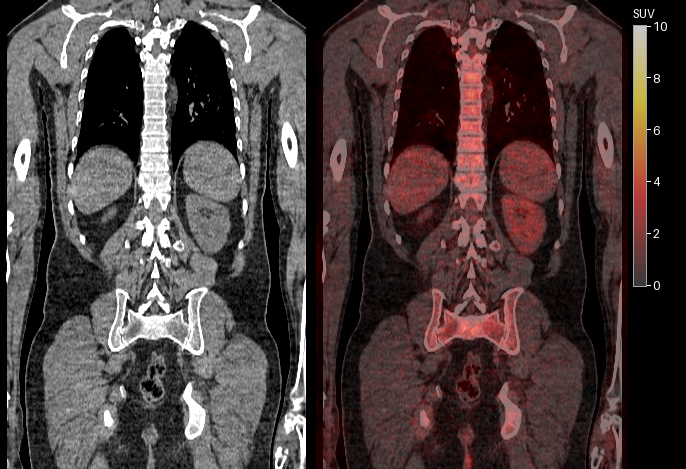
18F-FDG PET/CT, coronal slice; CT on the left, PET fused with CT on the right.
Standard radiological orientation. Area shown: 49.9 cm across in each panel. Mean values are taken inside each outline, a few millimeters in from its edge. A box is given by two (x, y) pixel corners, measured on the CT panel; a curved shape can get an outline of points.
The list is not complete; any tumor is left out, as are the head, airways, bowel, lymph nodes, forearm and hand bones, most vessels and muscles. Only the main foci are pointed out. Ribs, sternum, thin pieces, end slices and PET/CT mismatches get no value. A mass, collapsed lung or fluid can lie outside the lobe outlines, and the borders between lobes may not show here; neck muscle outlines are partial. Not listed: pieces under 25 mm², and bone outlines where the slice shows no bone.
The plane lies in the back part of the trunk.
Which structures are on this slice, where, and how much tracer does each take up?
| Structure | Location | Uptake |
|---|---|---|
| left kidney | (185, 193)-(229, 252) | SUVmean about 2.1 |
| right kidney | (101, 206)-(115, 220) | - |
| liver | (71, 148)-(131, 213) | SUVmean about 1.7 |
| left lower lobe | (171, 39)-(235, 168) | SUVmean about 0.7 |
| right lower lobe | (77, 68)-(142, 162) | SUVmean about 0.6 |
| left upper lobe | (179, 23)-(228, 82) | SUVmean about 0.5 |
| right upper lobe | (88, 30)-(138, 76) | SUVmean about 0.7 |
| spleen | (183, 143)-(239, 202) | SUVmean about 1.7 |
| aorta | (171, 81)-(178, 104) | - |
| left deep back muscles | (162, 253)-(189, 295) and (159, 0)-(179, 23) | SUVmean about 0.9 |
| right deep back muscles | (118, 248)-(148, 299) and (131, 0)-(152, 29) | SUVmean about 0.8 |
| left gluteus maximus | (214, 336)-(264, 468) | SUVmean about 0.6 |
| right gluteus maximus | (46, 315)-(105, 468) | SUVmean about 0.6 |
| left gluteus medius | (202, 295)-(232, 359) | SUVmean about 0.8 |
| right gluteus medius | (91, 291)-(115, 339) | SUVmean about 0.7 |
| left ilium | (185, 287)-(206, 354) | SUVmean about 2.1 |
| left hip bone | (183, 383)-(204, 438) | SUVmean about 1.8 |
| right ilium | (108, 289)-(128, 350) | SUVmean about 2.0 |
| right ischium | (104, 409)-(114, 427) | - |
| right hip bone | (120, 386)-(123, 397) | - |
| sacrum | (120, 310)-(189, 346) | SUVmean about 2.5 |
| left humerus | (282, 122)-(296, 168) | SUVmean about 1.0 |
| right humerus | (14, 139)-(29, 181) and (6, 212)-(12, 224) | SUVmean about 1.0 |
| left scapula | outline (252, 6) (258, 6) (259, 8) (255, 18) (246, 24) (245, 31) (250, 55) (248, 61) (245, 61) (246, 39) (238, 24) (219, 16) (201, 16) (200, 11) (209, 15) (221, 15) (229, 19) (238, 19) (239, 21) (246, 18) | SUVmean about 1.1 |
| right scapula | outline (62, 6) (71, 6) (78, 13) (94, 13) (95, 11) (105, 13) (106, 11) (111, 11) (108, 18) (104, 14) (91, 14) (74, 24) (65, 45) (66, 61) (64, 68) (60, 65) (60, 56) (72, 21) (64, 14) | SUVmean about 1.4 |
| vertebrae (parts of 18 levels) | (154, 6)-(157, 12) and (153, 17)-(159, 25) and (146, 19)-(177, 38) and (135, 21)-(143, 31) and (143, 38)-(152, 48) and (160, 38)-(168, 48) and (144, 53)-(166, 70) and (143, 71)-(165, 87) and (144, 88)-(165, 102) and (143, 105)-(165, 117) and (141, 120)-(166, 134) and (141, 137)-(167, 151) and (141, 154)-(168, 170) and (140, 173)-(170, 190) and (143, 193)-(170, 209) and (136, 218)-(152, 245) and (157, 218)-(168, 245) and (141, 233)-(145, 245) and (164, 234)-(170, 247) and (124, 240)-(128, 247) and (172, 240)-(182, 250) and (150, 244)-(163, 260) and (166, 257)-(170, 267) and (140, 259)-(142, 262) and (151, 265)-(158, 277) and (147, 283)-(163, 299) and (145, 302)-(149, 307) and (159, 302)-(165, 307) | SUVmean about 2.8 |
| right ribs | (99, 21)-(134, 29) and (90, 36)-(96, 44) and (135, 38)-(140, 44) and (85, 51)-(91, 61) and (140, 51)-(144, 61) and (80, 69)-(86, 82) and (141, 69)-(143, 76) and (79, 90)-(83, 100) and (77, 113)-(81, 121) and (72, 137)-(76, 151) and (68, 163)-(72, 177) and (68, 201)-(72, 213) and (80, 234)-(84, 243) | - |
| left ribs | (177, 19)-(184, 27) and (204, 21)-(217, 31) and (169, 39)-(174, 46) and (221, 41)-(227, 50) and (166, 54)-(169, 63) and (226, 58)-(231, 68) and (230, 79)-(235, 91) and (233, 98)-(239, 110) and (235, 118)-(239, 130) and (237, 139)-(241, 151) and (241, 165)-(243, 177) and (244, 199)-(246, 213) and (238, 240)-(242, 247) | - |